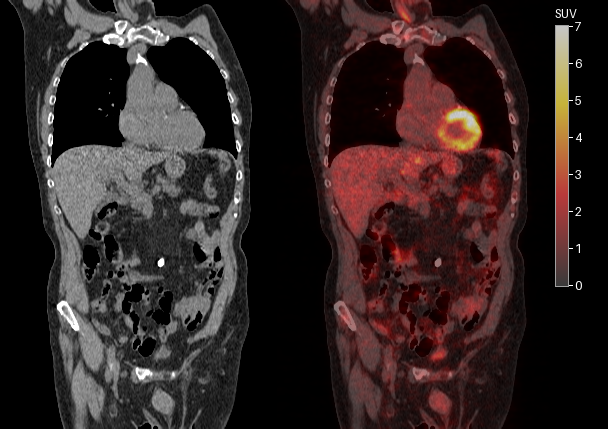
FDG PET/CT, coronal reformat; left: CT; right: fused PET/CT.
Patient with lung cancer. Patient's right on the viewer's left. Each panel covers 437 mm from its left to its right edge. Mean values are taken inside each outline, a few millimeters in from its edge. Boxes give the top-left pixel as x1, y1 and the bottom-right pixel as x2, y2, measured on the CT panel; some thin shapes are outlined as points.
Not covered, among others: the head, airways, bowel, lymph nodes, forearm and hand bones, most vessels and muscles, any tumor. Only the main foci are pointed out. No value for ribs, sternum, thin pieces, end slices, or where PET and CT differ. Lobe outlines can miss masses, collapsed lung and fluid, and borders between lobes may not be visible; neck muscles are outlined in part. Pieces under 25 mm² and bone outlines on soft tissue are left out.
The plane lies in the middle of the trunk.
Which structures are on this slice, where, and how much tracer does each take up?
Bladder, x1=155 y1=348 x2=169 y2=359, SUV up to 2.9 here. Gallbladder: x1=100 y1=193 x2=113 y2=205. Liver, x1=53 y1=144 x2=171 y2=237, mean SUV 1.8. Lower lobe of the left lung, x1=204 y1=114 x2=236 y2=156, mean SUV 0.2, well below the liver. The lower lobe of the right lung is at x1=51 y1=126 x2=120 y2=164, mean SUV 0.2, well below the liver. The middle lobe of the right lung is at x1=53 y1=94 x2=124 y2=140, mean SUV 0.3, well below the liver. Upper lobe of the left lung, x1=147 y1=39 x2=229 y2=126, mean SUV 0.3, well below the liver. The upper lobe of the right lung is at x1=56 y1=43 x2=128 y2=96, mean SUV 0.2, well below the liver. The pancreas is at x1=156 y1=174 x2=180 y2=196 and x1=126 y1=195 x2=144 y2=209, mean SUV 1.2, below the liver. The stomach with its contents is at x1=164 y1=154 x2=185 y2=179, mean SUV 1.9, similar to the liver. Heart muscle, outline 170,109 186,109 194,112 205,127 205,138 193,151 166,149 159,145 156,140 154,131 158,131 166,141 176,146 190,146 199,138 200,129 196,122 189,115 178,115 174,119 170,119 167,115, mean SUV 4.3, well above the liver. The right atrium is at x1=117 y1=103 x2=152 y2=143, mean SUV 1.2, below the liver. Left ventricle x1=156 y1=116 x2=199 y2=145: mean SUV 3.2, above the liver. The right ventricle is at x1=149 y1=135 x2=156 y2=143. Aorta x1=128 y1=64 x2=161 y2=121: mean SUV 1.2, below the liver. Right external iliac or femoral artery, x1=105 y1=347 x2=114 y2=381, mean SUV 0.9, below the liver. The right external iliac or femoral vein is at x1=112 y1=360 x2=118 y2=381. IVC at x1=123 y1=142 x2=139 y2=151. Portal or splenic vein, outline 117,169 120,170 129,184 136,185 142,189 150,195 150,199 142,199 129,194 115,183 114,179 109,181 103,179 105,174 and x1=152 y1=185 x2=160 y2=194, mean SUV 1.4, below the liver. The pulmonary artery is at x1=154 y1=82 x2=177 y2=110, mean SUV 1.2, below the liver. The right iliopsoas muscle is at x1=80 y1=322 x2=105 y2=370, mean SUV 0.8. The left pubic bone near the pubic tubercle is at x1=171 y1=371 x2=175 y2=376. Right iliac bone x1=56 y1=300 x2=78 y2=329: mean SUV 1.2. Right pubic bone near the pubic tubercle at x1=135 y1=367 x2=150 y2=379. Right clavicle x1=115 y1=21 x2=126 y2=33: mean SUV 1.4. Sternum: x1=123 y1=24 x2=158 y2=42. Right ribs at x1=102 y1=34 x2=113 y2=44 and x1=79 y1=43 x2=86 y2=50 and x1=61 y1=58 x2=67 y2=65 and x1=53 y1=79 x2=58 y2=85 and x1=49 y1=96 x2=55 y2=104 and x1=48 y1=112 x2=52 y2=123 and x1=49 y1=135 x2=52 y2=145 and x1=47 y1=155 x2=50 y2=164 and x1=48 y1=178 x2=52 y2=186 and x1=54 y1=204 x2=59 y2=213. The left ribs are at x1=190 y1=37 x2=196 y2=44 and x1=206 y1=51 x2=213 y2=59 and x1=220 y1=69 x2=226 y2=78 and x1=227 y1=92 x2=232 y2=102 and x1=232 y1=112 x2=237 y2=123 and x1=236 y1=141 x2=240 y2=151 and x1=237 y1=170 x2=240 y2=179 and x1=234 y1=193 x2=240 y2=201.
There is a focus of increased uptake in the lower neck or upper chest, near the midline (SUV up to 3.6 here), at x1=123 y1=11 x2=132 y2=21.